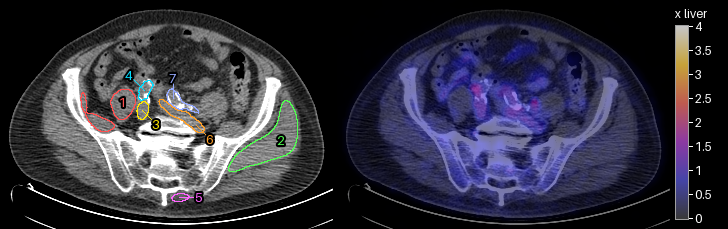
PET/CT with FDG, axial slice; left: CT; right: fused PET/CT.
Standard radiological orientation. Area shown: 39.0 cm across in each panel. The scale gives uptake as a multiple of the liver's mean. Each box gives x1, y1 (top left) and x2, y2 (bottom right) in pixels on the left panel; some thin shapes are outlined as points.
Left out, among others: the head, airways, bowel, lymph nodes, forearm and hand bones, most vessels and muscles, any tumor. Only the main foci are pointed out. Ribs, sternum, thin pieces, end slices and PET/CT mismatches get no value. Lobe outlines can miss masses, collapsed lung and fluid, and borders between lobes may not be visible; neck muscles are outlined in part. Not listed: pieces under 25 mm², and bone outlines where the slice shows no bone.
The slice passes through the pelvis.
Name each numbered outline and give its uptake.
1: right psoas and iliacus, mean uptake 0.4 times the liver's
2: left gluteus medius, mean uptake 0.3 times the liver's
3: right iliac vein
4: right iliac artery
5: left deep back muscles
6: left iliac vein
7: left iliac artery
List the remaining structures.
Right deep back muscles: x1=136 y1=188 x2=158 y2=201
Left gluteus maximus: x1=213 y1=164 x2=285 y2=198; mean uptake 0.2 times the liver's
Right gluteus maximus: outline 59,150 99,171 111,183 112,190 103,191 67,170 55,157 55,152; mean uptake 0.3 times the liver's
Right gluteus medius: x1=41 y1=101 x2=104 y2=165; mean uptake 0.3 times the liver's
Right gluteus minimus: x1=59 y1=87 x2=64 y2=104
Left iliacus: outline 262,86 265,90 264,104 253,125 237,135 227,136 220,133 219,129 226,123 242,123 246,120; mean uptake 0.2 times the liver's
Left psoas: x1=200 y1=93 x2=226 y2=121; mean uptake 0.3 times the liver's
Left ilium: outline 268,78 278,80 280,85 274,95 267,122 234,151 218,182 202,193 207,165 215,159 218,150 218,138 238,138 254,125 265,103; mean uptake 0.6 times the liver's
Right ilium: outline 73,68 78,69 78,99 84,118 102,134 116,132 115,142 131,183 128,191 120,189 112,179 99,143 76,119 68,106 67,85 63,74; mean uptake 0.7 times the liver's
Sacrum: x1=116 y1=134 x2=217 y2=204; mean uptake 0.6 times the liver's
Vertebra: x1=142 y1=117 x2=192 y2=132; mean uptake 0.5 times the liver's